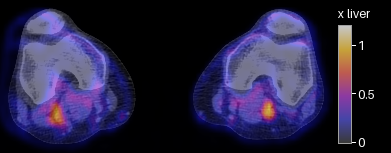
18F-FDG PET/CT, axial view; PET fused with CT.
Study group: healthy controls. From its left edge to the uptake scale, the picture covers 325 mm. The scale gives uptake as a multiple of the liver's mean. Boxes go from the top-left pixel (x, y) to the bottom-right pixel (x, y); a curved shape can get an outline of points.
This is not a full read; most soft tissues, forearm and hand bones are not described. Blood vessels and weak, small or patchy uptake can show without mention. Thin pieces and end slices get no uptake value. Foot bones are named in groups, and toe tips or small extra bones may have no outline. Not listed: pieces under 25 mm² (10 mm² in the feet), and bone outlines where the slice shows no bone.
Level of the knees.
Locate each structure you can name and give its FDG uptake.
[{"structure": "left femur", "location": "(225, 34) to (312, 104)", "uptake": "mean uptake 0.1 times the liver's"}, {"structure": "right femur", "location": "(19, 34) to (106, 103)", "uptake": "mean uptake 0.1 times the liver's"}, {"structure": "left patella", "location": "(267, 12) to (304, 34)", "uptake": "mean uptake 0.1 times the liver's"}, {"structure": "right patella", "location": "(27, 12) to (63, 34)", "uptake": "mean uptake 0.2 times the liver's"}]